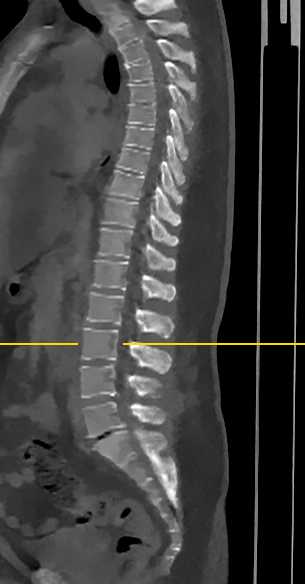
The yellow line on this side view shows where the following axial slice lies.
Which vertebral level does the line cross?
The line runs through the body of L3.
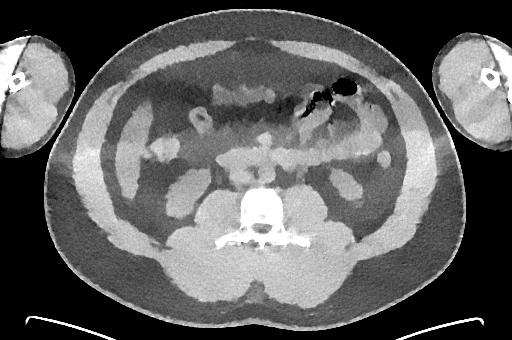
Transverse CT slice, soft-tissue window.
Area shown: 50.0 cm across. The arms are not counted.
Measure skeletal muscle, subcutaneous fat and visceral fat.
Visceral fat: 285 cm², mean density -86 HU
Subcutaneous fat: 294 cm²
Skeletal muscle: 257 cm², mean density 70 HU